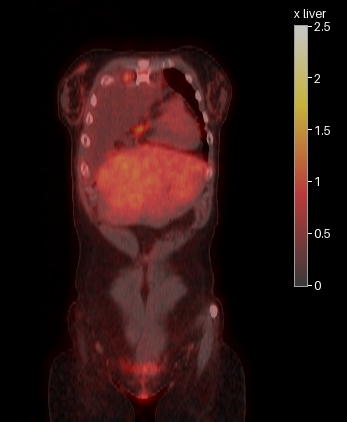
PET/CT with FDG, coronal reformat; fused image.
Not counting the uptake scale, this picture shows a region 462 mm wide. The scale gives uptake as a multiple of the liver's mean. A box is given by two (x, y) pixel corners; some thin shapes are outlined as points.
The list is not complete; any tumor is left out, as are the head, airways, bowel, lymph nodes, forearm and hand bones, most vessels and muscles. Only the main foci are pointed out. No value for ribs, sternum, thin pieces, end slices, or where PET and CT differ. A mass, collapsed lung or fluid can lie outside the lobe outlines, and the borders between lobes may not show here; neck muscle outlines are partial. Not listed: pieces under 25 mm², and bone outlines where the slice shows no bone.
The plane lies in the front part of the trunk.
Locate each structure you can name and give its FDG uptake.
| Structure | Location | Uptake |
|---|---|---|
| liver | (98, 147)-(201, 227) | here 0.9 times the whole liver's mean |
| left upper lobe | outline (165, 72) (178, 72) (179, 75) (182, 75) (185, 83) (189, 84) (193, 99) (196, 100) (196, 108) (191, 105) (179, 90) (175, 90) (172, 87) (172, 84) (165, 77) and (202, 131)-(207, 155) and (199, 116)-(202, 124) | - |
| myocardium | (182, 122)-(199, 149) | - |
| left ventricle | (188, 134)-(196, 143) | - |
| right ventricle | (153, 100)-(191, 149) | mean uptake 0.6 times the liver's |
| left ilium | (211, 306)-(216, 318) | - |
| sternum | (136, 59)-(150, 83) | - |
| right ribs | (101, 75)-(111, 83) and (91, 94)-(95, 105) and (87, 116)-(91, 124) and (81, 134)-(88, 146) and (81, 163)-(86, 174) | - |
| left ribs | (169, 63)-(172, 65) and (185, 75)-(190, 83) and (195, 94)-(200, 99) and (203, 113)-(207, 121) and (207, 134)-(212, 143) and (208, 169)-(211, 174) | - |